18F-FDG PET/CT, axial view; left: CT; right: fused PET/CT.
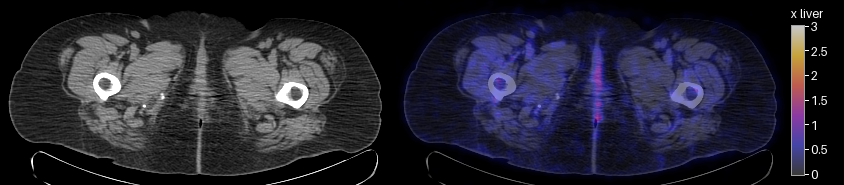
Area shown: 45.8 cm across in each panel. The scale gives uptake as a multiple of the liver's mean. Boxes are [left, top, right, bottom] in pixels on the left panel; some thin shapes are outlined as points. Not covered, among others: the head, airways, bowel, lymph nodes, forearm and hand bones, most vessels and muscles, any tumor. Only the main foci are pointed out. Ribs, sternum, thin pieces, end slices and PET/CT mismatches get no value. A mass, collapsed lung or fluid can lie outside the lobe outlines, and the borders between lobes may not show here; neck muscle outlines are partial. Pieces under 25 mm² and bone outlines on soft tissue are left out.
Level of the upper thighs, below the pelvic bones.
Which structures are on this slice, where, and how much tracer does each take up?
| Structure | Location | Uptake |
|---|---|---|
| left gluteus maximus | [261, 115, 320, 149] | about 0.2 x liver |
| right gluteus maximus | [85, 108, 142, 148] | about 0.3 x liver |
| left femur | [276, 82, 307, 107] | about 0.4 x liver |
| right femur | [93, 72, 120, 99] | about 0.6 x liver |